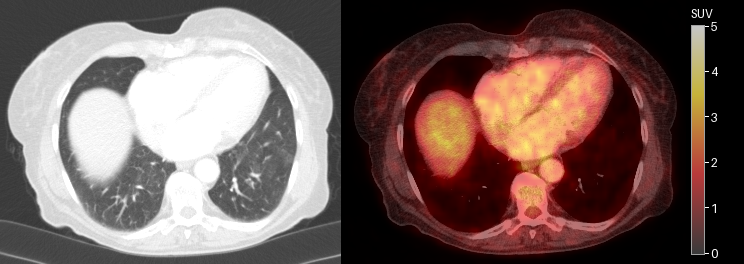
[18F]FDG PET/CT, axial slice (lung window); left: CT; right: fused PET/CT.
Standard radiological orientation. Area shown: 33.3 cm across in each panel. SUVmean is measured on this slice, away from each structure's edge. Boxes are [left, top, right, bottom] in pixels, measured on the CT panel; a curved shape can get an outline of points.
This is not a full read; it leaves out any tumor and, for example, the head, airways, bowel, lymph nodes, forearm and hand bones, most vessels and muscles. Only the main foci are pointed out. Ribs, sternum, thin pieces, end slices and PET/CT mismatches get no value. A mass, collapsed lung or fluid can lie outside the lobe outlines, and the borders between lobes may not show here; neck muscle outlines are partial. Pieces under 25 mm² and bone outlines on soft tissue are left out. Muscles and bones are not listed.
Level of the lung bases and upper abdomen.
[{"structure": "liver", "location": "[71, 90, 130, 169]", "uptake": "SUVmean 2.7"}, {"structure": "left lower lobe", "location": "[208, 89, 296, 222]", "uptake": "SUVmean 0.6, well below the liver"}, {"structure": "right lower lobe", "location": "[58, 95, 174, 231]", "uptake": "SUVmean 0.7, well below the liver"}, {"structure": "right middle lobe", "location": "[68, 56, 144, 95]", "uptake": "SUVmean 0.5, well below the liver"}, {"structure": "left upper lobe", "location": "[268, 69, 282, 91]"}, {"structure": "myocardium", "location": "outline 237,58 254,59 264,67 267,94 250,128 233,142 221,143 220,138 243,122 257,97 260,88 257,70 250,65 237,66 193,111 188,108 188,103 215,70", "uptake": "SUVmean 1.9, below the liver"}, {"structure": "left atrium", "location": "[163, 115, 216, 159]", "uptake": "SUVmean 2.8, similar to the liver"}, {"structure": "right atrium", "location": "[129, 76, 184, 145]", "uptake": "SUVmean 2.6, similar to the liver"}, {"structure": "left ventricle", "location": "[194, 66, 259, 139]", "uptake": "SUVmean 2.4, similar to the liver"}, {"structure": "right ventricle", "location": "[152, 55, 236, 106]", "uptake": "SUVmean 2.5, similar to the liver"}, {"structure": "aorta", "location": "[194, 158, 217, 182]", "uptake": "SUVmean 2.4, similar to the liver"}]